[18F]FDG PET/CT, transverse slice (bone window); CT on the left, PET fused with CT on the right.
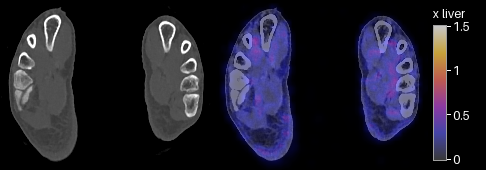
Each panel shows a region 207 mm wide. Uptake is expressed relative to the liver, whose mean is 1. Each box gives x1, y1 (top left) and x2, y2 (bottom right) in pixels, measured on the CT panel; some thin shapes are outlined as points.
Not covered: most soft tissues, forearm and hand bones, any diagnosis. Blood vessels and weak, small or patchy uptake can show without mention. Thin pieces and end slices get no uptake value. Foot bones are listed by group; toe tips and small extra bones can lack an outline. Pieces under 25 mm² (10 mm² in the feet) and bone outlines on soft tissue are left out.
Ankle or foot level.
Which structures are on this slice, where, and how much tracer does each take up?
Left metatarsals x1=180 y1=38 x2=199 y2=116 and x1=160 y1=20 x2=176 y2=51: about 0.1 x liver. Right metatarsals x1=14 y1=32 x2=36 y2=110 and x1=43 y1=12 x2=60 y2=53: about 0.1 x liver.